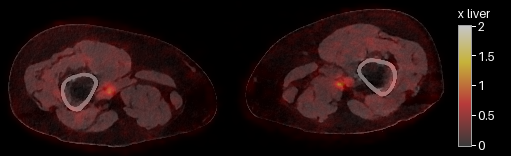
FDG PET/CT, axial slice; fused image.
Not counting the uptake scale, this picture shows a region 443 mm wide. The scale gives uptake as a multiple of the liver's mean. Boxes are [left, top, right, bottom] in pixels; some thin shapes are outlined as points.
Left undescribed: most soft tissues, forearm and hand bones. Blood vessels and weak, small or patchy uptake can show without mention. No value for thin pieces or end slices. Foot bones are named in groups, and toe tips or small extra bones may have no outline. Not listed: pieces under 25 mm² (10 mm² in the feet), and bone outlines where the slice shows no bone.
The slice passes through the thighs.
The left femur is at [357, 57, 397, 95], about 0.1 x liver. Right femur [60, 71, 98, 110]: about 0.1 x liver.